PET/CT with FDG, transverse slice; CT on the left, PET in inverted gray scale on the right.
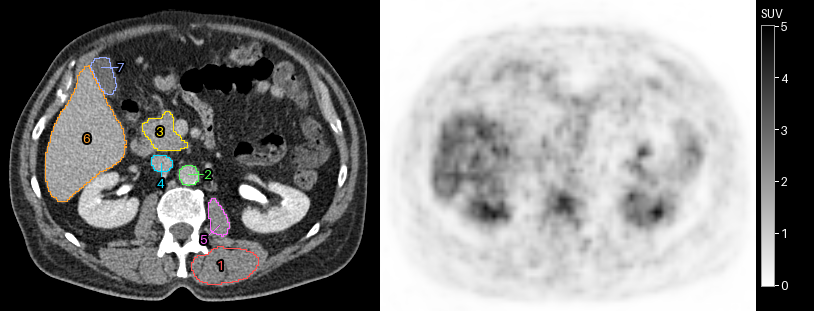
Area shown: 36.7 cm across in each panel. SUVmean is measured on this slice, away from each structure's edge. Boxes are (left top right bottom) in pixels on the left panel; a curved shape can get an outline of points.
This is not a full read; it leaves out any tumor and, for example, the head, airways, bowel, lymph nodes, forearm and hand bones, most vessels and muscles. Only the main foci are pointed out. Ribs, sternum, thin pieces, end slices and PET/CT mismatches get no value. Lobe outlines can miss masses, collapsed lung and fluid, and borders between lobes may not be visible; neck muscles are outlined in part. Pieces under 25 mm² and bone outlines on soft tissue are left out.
Abdomen.
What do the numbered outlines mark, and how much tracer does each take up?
1: left deep back muscles, SUVmean 0.7
2: aorta, SUVmean 1.7
3: pancreas, SUVmean 1.0
4: inferior vena cava, SUVmean 1.6
5: left psoas, SUVmean 0.6
6: liver, SUVmean 2.2
7: gallbladder, SUVmean 0.8
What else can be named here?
Left kidney: (242 182 309 231); SUVmean 2.0
Right kidney: (77 172 138 227); SUVmean 2.7
Right deep back muscles: (105 248 173 282); SUVmean 0.8
Right psoas: (136 195 155 236); SUVmean 0.7
Vertebrae (parts of two levels): (157 188 207 256) and outline 169,242 176,243 178,248 191,242 194,242 196,246 197,252 188,250 182,254 185,276 177,275 180,267 180,254 173,250 166,252; SUVmean 2.5
Right ribs: (33 117 44 137) and (31 177 39 194) and (65 232 78 245)
Left ribs: (331 120 341 131) and (339 166 346 185) and (307 223 318 236)
Increased uptake in or close to the left kidney lies at (273 209 280 215); peak SUV 4.7 in this picture. On PET there is increased uptake at (103 205 116 217), in or next to the right kidney (peak SUV 4.5 in this picture).